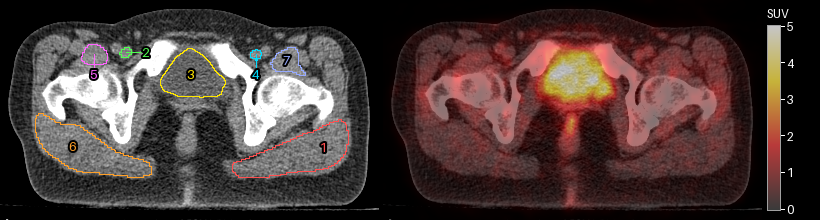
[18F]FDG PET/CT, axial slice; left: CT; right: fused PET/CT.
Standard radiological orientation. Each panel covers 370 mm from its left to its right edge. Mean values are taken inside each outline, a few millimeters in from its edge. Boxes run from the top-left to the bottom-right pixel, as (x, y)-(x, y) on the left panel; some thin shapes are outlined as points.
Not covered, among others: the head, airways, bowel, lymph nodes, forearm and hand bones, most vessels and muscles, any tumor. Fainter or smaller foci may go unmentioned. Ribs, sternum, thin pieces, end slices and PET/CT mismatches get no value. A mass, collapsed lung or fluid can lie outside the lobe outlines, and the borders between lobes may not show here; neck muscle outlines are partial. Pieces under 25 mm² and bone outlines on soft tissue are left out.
The slice passes through the pelvis.
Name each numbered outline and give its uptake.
1: left gluteus maximus, mean SUV 0.5
2: right femoral vein
3: bladder, peak above the display maximum of SUV 5
4: left femoral vein
5: right iliopsoas muscle, mean SUV 0.9
6: right gluteus maximus, mean SUV 0.5
7: left iliopsoas muscle, mean SUV 0.9
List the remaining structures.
Left femoral artery: (262, 45)-(271, 55)
Right femoral artery: (112, 42)-(120, 52)
Left acetabulum, superior pubic ramus and ischium: outline (210, 44) (228, 45) (232, 54) (258, 75) (251, 100) (255, 104) (260, 102) (275, 115) (275, 123) (266, 130) (263, 140) (254, 146) (244, 141) (247, 122) (242, 95) (247, 82) (240, 74) (229, 77) (219, 71) (207, 50) (202, 48); mean SUV 0.9
Right acetabulum, superior pubic ramus and ischium: outline (162, 39) (177, 44) (177, 49) (157, 75) (149, 75) (143, 68) (131, 75) (132, 89) (137, 97) (128, 141) (119, 143) (102, 113) (121, 99) (124, 102) (129, 98) (127, 75) (155, 42); mean SUV 1.0
Left femur: (258, 75)-(333, 123); mean SUV 0.7
Right femur: (43, 70)-(121, 119); mean SUV 0.8